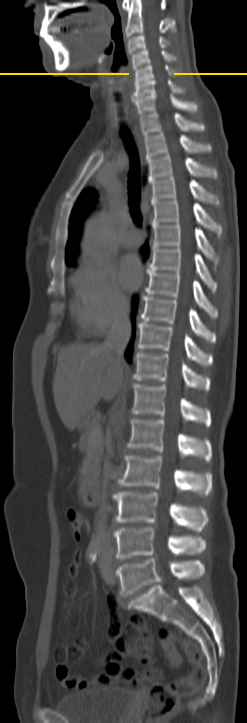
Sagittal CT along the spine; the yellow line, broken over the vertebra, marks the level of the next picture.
The line crosses the C5 vertebral body.
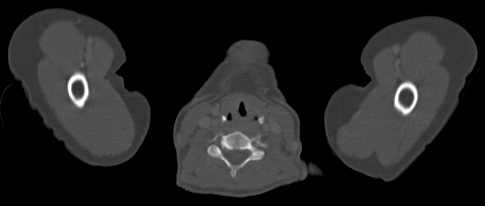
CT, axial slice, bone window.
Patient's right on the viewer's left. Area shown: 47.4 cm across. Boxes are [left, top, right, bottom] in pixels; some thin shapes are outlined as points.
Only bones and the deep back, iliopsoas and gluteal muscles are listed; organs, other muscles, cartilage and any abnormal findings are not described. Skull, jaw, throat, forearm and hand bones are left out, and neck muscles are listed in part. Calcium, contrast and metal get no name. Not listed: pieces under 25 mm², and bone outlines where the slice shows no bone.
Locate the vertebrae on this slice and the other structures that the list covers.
C5 vertebra at outline 234,131 248,138 261,135 259,141 267,146 259,144 256,147 264,151 264,155 246,161 232,177 228,164 209,153 224,156 232,165 245,161 252,154 247,147 229,149 222,146 221,135 212,140 215,135 221,133 225,136. Part of C6 at [208, 145, 221, 154]. Left humerus: [394, 79, 417, 115]. Right humerus: [67, 70, 88, 107].